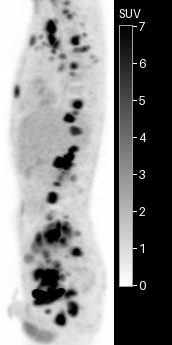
FDG PET maximum intensity projection (MIP), lateral view, front of the body on the left, shoulders to thighs, in inverted gray scale.
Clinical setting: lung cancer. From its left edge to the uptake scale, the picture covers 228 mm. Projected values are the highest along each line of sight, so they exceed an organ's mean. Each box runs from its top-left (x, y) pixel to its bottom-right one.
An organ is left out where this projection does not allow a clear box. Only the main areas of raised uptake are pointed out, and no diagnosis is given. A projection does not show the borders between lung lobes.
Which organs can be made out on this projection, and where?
| Structure | Location | Uptake |
|---|---|---|
| urinary bladder | (29, 278) to (73, 306) | peak over SUV 7, where the scale ends |
| kidney region | (48, 142) to (82, 194) | peak over SUV 7, where the scale ends |
Focal uptake at the level of the abdomen, at (51, 155) to (73, 170): peak over SUV 7, where the scale ends. There is a focus of increased uptake at the level of the pelvis (peak over SUV 7, where the scale ends), at (53, 311) to (66, 326). An area of increased uptake lies at the level of the pelvis, covering (32, 220) to (71, 248); peak over SUV 7, where the scale ends. An area of increased uptake lies at the level of the pelvis, covering (32, 262) to (60, 288); peak over SUV 7, where the scale ends. Focal uptake at the level of the pelvis, at (42, 300) to (54, 304): peak over SUV 7, where the scale ends. There is a focus of increased uptake at the level of the pelvis (peak over SUV 7, where the scale ends), at (62, 289) to (76, 299).